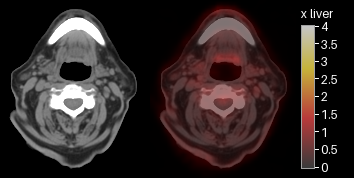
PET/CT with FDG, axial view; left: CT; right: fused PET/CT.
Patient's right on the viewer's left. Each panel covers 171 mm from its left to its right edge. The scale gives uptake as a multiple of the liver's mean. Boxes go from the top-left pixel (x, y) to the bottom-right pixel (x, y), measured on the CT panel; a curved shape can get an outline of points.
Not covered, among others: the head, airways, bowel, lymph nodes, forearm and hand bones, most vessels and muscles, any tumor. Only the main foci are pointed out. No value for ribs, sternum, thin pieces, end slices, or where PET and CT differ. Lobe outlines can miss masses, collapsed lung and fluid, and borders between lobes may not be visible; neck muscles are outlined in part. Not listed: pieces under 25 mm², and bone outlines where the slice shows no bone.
Level of the upper cervical spine.
Cervical vertebra at (51, 85) to (94, 117).